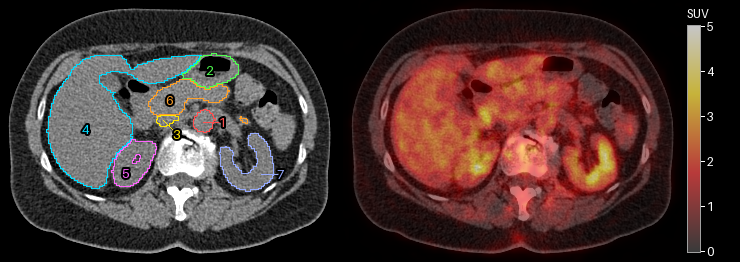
[18F]FDG PET/CT, transverse slice; left: CT; right: fused PET/CT.
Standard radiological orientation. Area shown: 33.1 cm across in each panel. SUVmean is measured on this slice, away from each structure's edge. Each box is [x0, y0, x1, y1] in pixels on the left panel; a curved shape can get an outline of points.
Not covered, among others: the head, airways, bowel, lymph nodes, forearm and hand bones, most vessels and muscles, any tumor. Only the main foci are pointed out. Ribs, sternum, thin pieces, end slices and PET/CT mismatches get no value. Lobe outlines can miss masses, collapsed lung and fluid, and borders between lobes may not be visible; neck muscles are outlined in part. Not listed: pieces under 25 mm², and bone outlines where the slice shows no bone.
Abdomen.
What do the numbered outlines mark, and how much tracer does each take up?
1: aorta, mean SUV 2.0
2: stomach with its contents, mean SUV 0.9
3: IVC
4: liver, mean SUV 2.1
5: right kidney, mean SUV 2.5
6: pancreas, mean SUV 1.9
7: left kidney, mean SUV 2.9
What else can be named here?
Gallbladder: [100, 73, 119, 91]; mean SUV 1.8
Spleen: [274, 115, 295, 149]
Left paraspinal muscles: [187, 195, 250, 228]; mean SUV 0.9
Right paraspinal muscles: [107, 193, 172, 225]; mean SUV 0.8
Vertebrae (parts of two levels): [188, 136, 213, 154] and [157, 138, 201, 175] and [168, 187, 192, 220] and [193, 187, 198, 194]; mean SUV 1.8
Right ribs: [39, 100, 44, 117] and [40, 152, 50, 169] and [85, 194, 101, 198]
Left ribs: [299, 95, 306, 112] and [299, 144, 306, 162] and [265, 183, 275, 191]
Increased uptake in or close to the left kidney lies at [259, 152, 264, 167]; SUV up to 4.4 here. On PET there is increased uptake at [131, 164, 137, 171], in or next to the right kidney (SUV up to 4.8 here).